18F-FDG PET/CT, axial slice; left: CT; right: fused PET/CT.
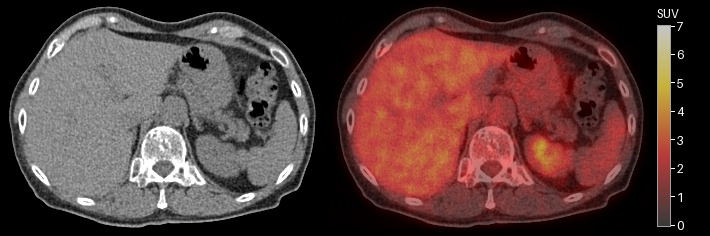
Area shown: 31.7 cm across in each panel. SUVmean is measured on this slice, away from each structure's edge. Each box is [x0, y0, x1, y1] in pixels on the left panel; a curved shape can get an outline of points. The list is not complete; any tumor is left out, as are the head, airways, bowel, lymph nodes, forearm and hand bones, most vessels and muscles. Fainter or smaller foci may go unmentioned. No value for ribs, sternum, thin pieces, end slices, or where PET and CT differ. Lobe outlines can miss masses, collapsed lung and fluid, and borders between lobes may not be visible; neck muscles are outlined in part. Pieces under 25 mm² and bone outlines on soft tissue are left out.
The slice passes through the abdomen.
Anatomy and uptake:
Left adrenal gland: [193, 116, 202, 130]
Right adrenal gland: [132, 128, 136, 140]
Left kidney: [197, 134, 237, 177]; SUVmean 3.2
Liver: [27, 28, 185, 195]; SUVmean 2.8
Pancreas: outline 183,79 194,87 212,110 229,113 235,121 240,119 248,128 245,140 230,135 229,121 200,112 192,93 181,81
Spleen: [235, 101, 297, 184]; SUVmean 1.8
Stomach: [178, 44, 232, 110]; SUVmean 1.7
Aorta: [161, 97, 186, 126]; SUVmean 2.0
Inferior vena cava: [124, 113, 146, 127]
Left deep back muscles: [169, 188, 232, 213]; SUVmean 1.0
Right deep back muscles: [104, 187, 157, 213]; SUVmean 1.0
Vertebrae (parts of two levels): [137, 127, 192, 186] and [158, 190, 166, 207]; SUVmean 2.0
Right ribs: [47, 39, 62, 56] and [30, 77, 39, 93] and [18, 108, 25, 132] and [130, 159, 141, 180] and [32, 164, 48, 184] and [76, 198, 92, 204]
Left ribs: [270, 48, 286, 64] and [292, 81, 299, 95] and [301, 114, 306, 132] and [277, 164, 293, 183] and [187, 165, 205, 184] and [237, 193, 254, 201]
Increased uptake in or close to the left kidney lies at [210, 142, 216, 156]; peak SUV 4.6 in this picture.